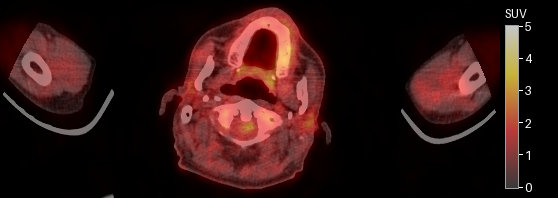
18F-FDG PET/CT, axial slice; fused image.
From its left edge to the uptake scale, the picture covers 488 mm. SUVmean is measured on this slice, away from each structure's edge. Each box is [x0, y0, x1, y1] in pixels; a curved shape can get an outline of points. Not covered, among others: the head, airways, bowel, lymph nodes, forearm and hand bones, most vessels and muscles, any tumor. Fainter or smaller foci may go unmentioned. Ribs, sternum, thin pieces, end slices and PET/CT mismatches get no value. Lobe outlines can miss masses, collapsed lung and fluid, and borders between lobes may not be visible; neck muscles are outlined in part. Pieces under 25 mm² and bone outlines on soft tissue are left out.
Level of the upper cervical spine.
Outlined structures:
Left humerus: [459, 62, 485, 94]; SUVmean about 0.9
Right humerus: [22, 51, 51, 85]; SUVmean about 0.8
Cervical vertebrae (parts of two levels): outline 243,100 250,100 281,118 278,125 265,131 267,137 247,145 234,140 250,142 259,136 255,111 248,105 237,107 238,111 231,115 230,122 223,125 219,121 219,112 214,110 and [240, 108, 250, 121]; SUVmean about 2.0
Focal uptake at the level of the upper neck, left of the midline, in front of the spine, at [266, 76, 273, 85]: peak SUV 3.1 in this picture. Focal uptake at the level of the upper neck, over 4 cm in front of the spine, left of the midline, at [279, 45, 292, 64]: peak SUV 3.0 in this picture.